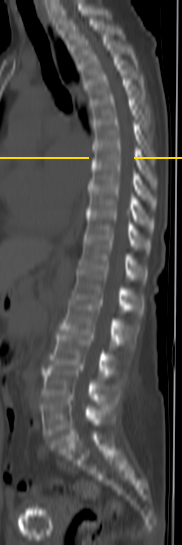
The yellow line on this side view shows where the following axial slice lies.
The line crosses the T8 vertebral body.
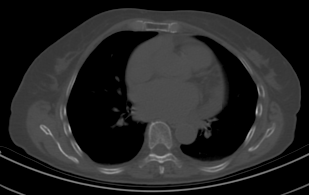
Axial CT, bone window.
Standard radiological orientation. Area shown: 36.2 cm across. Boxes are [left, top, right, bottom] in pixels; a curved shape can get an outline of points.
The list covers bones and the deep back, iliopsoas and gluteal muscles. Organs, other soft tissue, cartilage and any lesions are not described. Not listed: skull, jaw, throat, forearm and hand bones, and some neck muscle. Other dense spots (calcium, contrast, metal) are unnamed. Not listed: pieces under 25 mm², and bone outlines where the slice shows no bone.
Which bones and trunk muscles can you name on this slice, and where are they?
| Structure | Location |
|---|---|
| part of T7 | [160, 166, 163, 173] |
| T8 vertebra | [148, 122, 171, 148] and [138, 153, 181, 167] |
| left 4th rib | [240, 59, 252, 73] |
| left 5th rib | [258, 86, 264, 98] |
| left 6th rib | [256, 105, 261, 117] |
| left 7th rib | [244, 127, 254, 145] |
| left 8th rib | [200, 162, 228, 172] |
| right 4th rib | [66, 75, 75, 96] |
| right 5th rib | [60, 107, 65, 119] |
| right 6th rib | [64, 124, 70, 135] |
| right 7th rib | [71, 142, 82, 156] |
| right 8th rib | [100, 168, 123, 173] |
| sternum | [142, 22, 172, 31] |
| left scapula | [248, 125, 274, 151] |
| right scapula | [40, 125, 78, 162] |
| left deep back muscles | [165, 163, 192, 175] |
| right deep back muscles | [132, 163, 157, 175] |